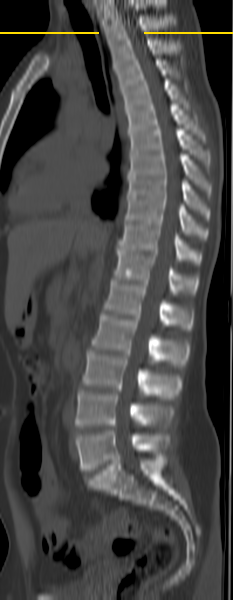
The yellow line on this side view shows where the following axial slice lies.
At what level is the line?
The line crosses the T2 vertebral body.
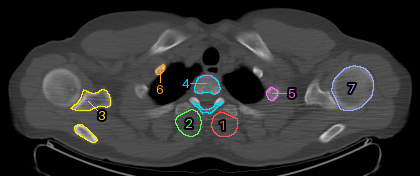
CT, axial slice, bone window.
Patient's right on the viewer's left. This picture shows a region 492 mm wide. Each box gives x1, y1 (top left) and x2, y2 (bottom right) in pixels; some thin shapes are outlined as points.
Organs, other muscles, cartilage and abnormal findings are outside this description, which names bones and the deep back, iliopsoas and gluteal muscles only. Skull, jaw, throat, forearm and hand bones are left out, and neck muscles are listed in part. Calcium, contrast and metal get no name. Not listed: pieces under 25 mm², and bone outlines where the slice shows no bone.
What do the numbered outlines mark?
1: left deep back muscles
2: right deep back muscles
3: right scapula
4: T2 vertebra
5: left 2nd rib
6: right 1st rib
7: left humerus
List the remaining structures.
Part of T3: x1=175 y1=103 x2=189 y2=113 and x1=224 y1=105 x2=236 y2=116 and x1=190 y1=97 x2=198 y2=103 and x1=215 y1=98 x2=222 y2=103
Left 1st rib: x1=253 y1=67 x2=261 y2=77
Left 3rd rib: x1=234 y1=104 x2=261 y2=115
Right 2nd rib: x1=136 y1=84 x2=147 y2=98
Right 3rd rib: x1=150 y1=104 x2=176 y2=116
Left clavicle: x1=239 y1=33 x2=272 y2=61
Right clavicle: x1=150 y1=30 x2=183 y2=55
Right humerus: x1=42 y1=68 x2=82 y2=107
Left scapula: x1=305 y1=80 x2=339 y2=109 and x1=319 y1=123 x2=345 y2=141